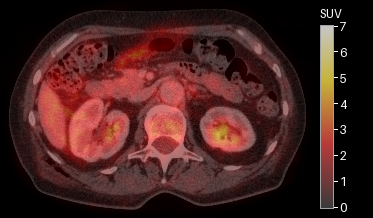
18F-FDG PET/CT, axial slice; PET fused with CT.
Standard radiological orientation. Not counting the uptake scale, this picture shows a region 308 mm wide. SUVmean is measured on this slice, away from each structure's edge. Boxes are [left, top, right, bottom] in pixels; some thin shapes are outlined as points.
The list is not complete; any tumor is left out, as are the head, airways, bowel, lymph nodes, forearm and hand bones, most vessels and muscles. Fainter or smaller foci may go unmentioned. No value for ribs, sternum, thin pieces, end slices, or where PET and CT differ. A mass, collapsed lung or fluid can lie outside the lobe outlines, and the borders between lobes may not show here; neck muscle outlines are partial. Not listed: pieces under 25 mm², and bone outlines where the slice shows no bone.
Abdomen.
The left adrenal is at [190, 85, 204, 91]. Left kidney: [200, 106, 255, 151]. Right kidney at [71, 100, 129, 161]. Liver [37, 82, 65, 150]: mean SUV 2.6. The pancreas is at [113, 69, 144, 94], mean SUV 2.3. Aorta, [160, 82, 184, 104], mean SUV 2.0. IVC: [128, 88, 150, 102]. The left paraspinal muscles are at [171, 162, 238, 190], mean SUV 0.7. Right paraspinal muscles [88, 163, 158, 193]: mean SUV 0.6. Right psoas muscle: [136, 128, 141, 141]. The vertebra is at outline 160,105 181,112 186,120 182,145 199,155 201,161 185,161 173,156 163,168 158,156 148,156 146,161 138,156 128,157 148,144 145,120 148,112, mean SUV 2.9. Right ribs: [33, 71, 39, 84] and [30, 112, 35, 125] and [48, 152, 59, 162] and [102, 166, 116, 173]. Left ribs: [273, 65, 279, 76] and [284, 102, 287, 114] and [267, 142, 276, 154] and [223, 166, 239, 170].
Increased uptake in or close to the left kidney lies at [215, 129, 225, 138]; SUV up to 4.6 here.